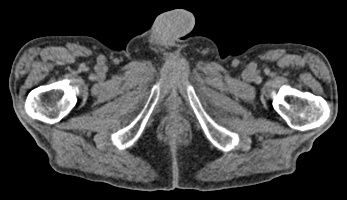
CT, axial slice, soft-tissue window.
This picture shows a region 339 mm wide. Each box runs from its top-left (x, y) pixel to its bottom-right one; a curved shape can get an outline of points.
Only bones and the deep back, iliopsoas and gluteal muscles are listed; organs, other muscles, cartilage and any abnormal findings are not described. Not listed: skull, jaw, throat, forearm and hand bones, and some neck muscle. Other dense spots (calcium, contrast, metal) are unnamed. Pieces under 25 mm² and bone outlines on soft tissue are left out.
Pelvic level.
Labeled structures:
- Left inferior pubic (ischiopubic) ramus and ischium: outline (187, 85) (193, 88) (205, 113) (218, 126) (237, 135) (237, 144) (233, 148) (221, 150) (206, 136) (187, 96)
- Right inferior pubic (ischiopubic) ramus and ischium: outline (157, 83) (156, 104) (142, 131) (128, 147) (118, 148) (112, 141) (112, 134) (134, 121)
- Left femur: (273, 86) to (329, 130)
- Right femur: (23, 80) to (76, 124)
- Left gluteus maximus: (200, 135) to (303, 181)
- Right gluteus maximus: (46, 129) to (153, 179)
- Left iliopsoas: (268, 77) to (283, 91)
- Right iliopsoas: (69, 77) to (80, 87)